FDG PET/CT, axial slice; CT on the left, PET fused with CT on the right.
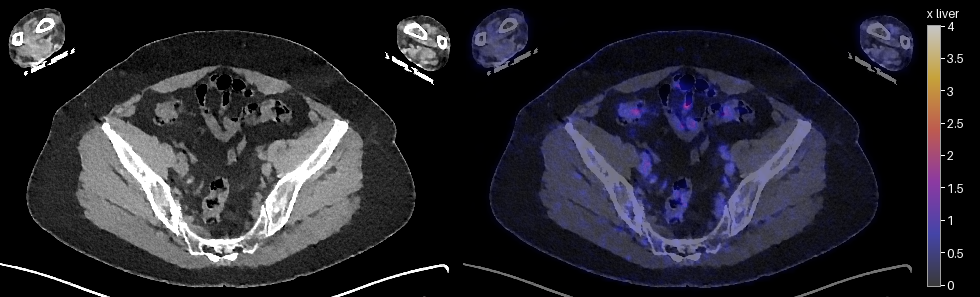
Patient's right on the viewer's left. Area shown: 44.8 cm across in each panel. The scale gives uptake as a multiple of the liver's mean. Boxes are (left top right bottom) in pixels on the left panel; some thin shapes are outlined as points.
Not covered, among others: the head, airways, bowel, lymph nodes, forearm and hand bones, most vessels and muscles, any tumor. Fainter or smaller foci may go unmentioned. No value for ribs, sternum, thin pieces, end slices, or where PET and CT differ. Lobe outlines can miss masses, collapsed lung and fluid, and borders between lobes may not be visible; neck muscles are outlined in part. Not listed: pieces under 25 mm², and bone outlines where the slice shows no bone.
The slice passes through the pelvis.
On this slice:
- Left iliac artery: (259 150 264 159)
- Right iliac artery: (177 152 185 160)
- Left iliac vein: (262 163 272 174)
- Right iliac vein: (176 161 187 174)
- Left gluteus maximus: outline 345,201 355,204 355,211 347,222 279,259 272,262 260,260 259,250 263,246 278,240 303,221; mean uptake 0.2 times the liver's
- Right gluteus maximus: outline 82,190 178,241 187,252 188,262 184,265 171,262 92,220 80,202; mean uptake 0.2 times the liver's
- Left gluteus medius: outline 353,141 359,144 359,179 355,188 307,213 294,216 303,193 339,165; mean uptake 0.2 times the liver's
- Right gluteus medius: outline 86,140 96,144 110,171 145,201 152,213 148,216 134,213 125,206 92,194 82,185 80,146; mean uptake 0.2 times the liver's
- Left gluteus minimus: outline 345,133 349,135 349,143 338,162 321,177 308,182 308,178 325,163 337,141
- Right gluteus minimus: outline 97,133 101,133 108,141 141,189 132,188 109,165 97,146; mean uptake 0.2 times the liver's
- Left iliopsoas: (266 121 329 174); mean uptake 0.2 times the liver's
- Right iliopsoas: (114 121 175 174); mean uptake 0.1 times the liver's
- Left ilium: outline 334,120 347,124 344,134 336,141 324,163 299,187 287,220 268,234 266,198 283,175 296,169 330,136; mean uptake 0.3 times the liver's
- Right ilium: outline 105,123 167,184 170,196 179,207 178,231 168,228 157,216 142,184 120,160 114,144 103,131; mean uptake 0.3 times the liver's
- Sacrum: outline 262,206 267,218 267,236 258,241 253,253 243,253 242,247 236,246 238,254 235,259 225,259 225,255 219,253 216,262 205,254 189,253 180,229 183,221 202,240 235,240 244,237 256,225; mean uptake 0.3 times the liver's